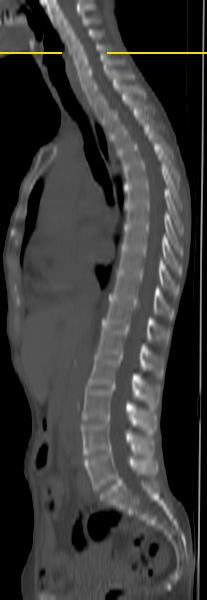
The yellow line on this side view shows where the following axial slice lies.
The line runs through the body of C5.
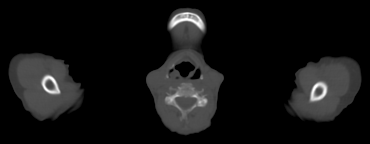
CT, axial slice, bone window.
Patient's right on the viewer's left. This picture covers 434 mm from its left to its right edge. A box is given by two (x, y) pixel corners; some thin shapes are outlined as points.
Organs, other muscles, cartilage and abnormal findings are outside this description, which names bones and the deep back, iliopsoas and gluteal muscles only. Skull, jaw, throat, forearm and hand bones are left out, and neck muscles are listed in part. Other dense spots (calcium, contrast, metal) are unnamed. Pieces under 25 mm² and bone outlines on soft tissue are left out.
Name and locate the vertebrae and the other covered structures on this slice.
Labeled structures:
- Part of C4: (182, 83)-(190, 85)
- C5 vertebra: (165, 86)-(206, 119)
- Left humerus: (310, 81)-(328, 101)
- Right humerus: (41, 74)-(59, 94)